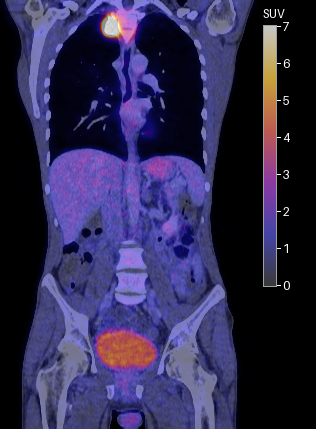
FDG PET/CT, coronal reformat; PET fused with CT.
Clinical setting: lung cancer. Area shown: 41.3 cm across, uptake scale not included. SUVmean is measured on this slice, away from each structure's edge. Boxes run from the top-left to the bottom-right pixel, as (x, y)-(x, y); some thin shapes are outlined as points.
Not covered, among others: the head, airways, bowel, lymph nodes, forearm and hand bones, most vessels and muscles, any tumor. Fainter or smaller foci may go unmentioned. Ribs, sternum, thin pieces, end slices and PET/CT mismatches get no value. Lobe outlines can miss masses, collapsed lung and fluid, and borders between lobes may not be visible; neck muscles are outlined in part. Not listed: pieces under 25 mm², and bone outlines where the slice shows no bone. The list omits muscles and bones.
The plane lies in the middle of the trunk.
Left adrenal gland at (142, 180)-(150, 201). Urinary bladder, (98, 335)-(156, 368), peak SUV 5.2 in this picture. The left kidney is at (162, 215)-(176, 231). Liver, (49, 148)-(121, 243), SUVmean about 1.8. The left lower lobe is at (138, 97)-(203, 169), SUVmean about 0.3, well below the liver. The right lower lobe is at (49, 75)-(126, 162), SUVmean about 0.4, well below the liver. The left upper lobe is at (135, 13)-(202, 102), SUVmean about 0.3, well below the liver. Right upper lobe (49, 15)-(119, 96): SUVmean about 0.3, well below the liver. The pancreas is at (163, 187)-(178, 203), SUVmean about 1.6, similar to the liver. The spleen is at (168, 155)-(203, 205), SUVmean about 1.6, similar to the liver. Stomach (142, 155)-(175, 179): SUVmean about 2.5, above the liver. The left atrium is at (120, 101)-(139, 121). Aorta, (126, 157)-(139, 229) and (132, 54)-(147, 74), SUVmean about 1.8, similar to the liver. Left iliac artery at (149, 288)-(153, 297) and (156, 307)-(161, 316). The right iliac artery is at (99, 292)-(107, 310). Left iliac vein at outline (146, 288) (151, 296) (153, 306) (155, 307) (159, 317) (159, 323) (157, 323) (151, 309) (149, 308) (149, 303) (146, 301). Right iliac vein at outline (114, 279) (115, 287) (112, 297) (105, 309) (105, 312) (102, 312) (102, 307) (106, 301) (106, 296). The inferior vena cava is at (108, 159)-(122, 244), SUVmean about 1.7, similar to the liver. Portal and splenic vein at (171, 176)-(183, 186). Pulmonary artery (143, 75)-(157, 85): SUVmean about 1.6, similar to the liver.
Increased uptake in the chest, right of the midline, next to the spine and the right upper lobe covers (99, 11)-(137, 42) (peak over SUV 7, where the scale ends).